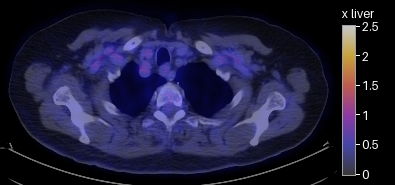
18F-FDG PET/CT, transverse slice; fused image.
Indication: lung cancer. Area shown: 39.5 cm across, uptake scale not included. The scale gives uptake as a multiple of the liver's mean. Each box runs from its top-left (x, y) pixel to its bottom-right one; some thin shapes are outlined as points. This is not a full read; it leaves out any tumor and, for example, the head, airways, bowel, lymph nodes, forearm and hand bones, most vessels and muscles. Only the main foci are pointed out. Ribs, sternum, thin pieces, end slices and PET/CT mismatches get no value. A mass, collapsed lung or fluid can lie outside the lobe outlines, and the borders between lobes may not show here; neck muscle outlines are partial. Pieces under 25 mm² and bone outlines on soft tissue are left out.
Lower neck and top of the chest.
[{"structure": "left upper lobe", "location": "(176, 64) to (230, 115)", "uptake": "mean uptake 0.2 times the liver's"}, {"structure": "right upper lobe", "location": "(112, 63) to (164, 113)", "uptake": "mean uptake 0.2 times the liver's"}, {"structure": "left thyroid lobe", "location": "(163, 43) to (173, 49)"}, {"structure": "right thyroid lobe", "location": "(156, 42) to (162, 45)"}, {"structure": "left deep back muscles", "location": "(174, 121) to (197, 142)", "uptake": "mean uptake 0.3 times the liver's"}, {"structure": "right deep back muscles", "location": "(138, 121) to (165, 144)", "uptake": "mean uptake 0.3 times the liver's"}, {"structure": "left clavicle", "location": "(197, 42) to (212, 54)"}, {"structure": "right clavicle", "location": "(124, 38) to (139, 50)"}, {"structure": "left scapula", "location": "outline (274, 92) (281, 94) (285, 100) (284, 107) (269, 113) (266, 130) (257, 143) (252, 144) (256, 127) (252, 122) (241, 122) (249, 119)", "uptake": "mean uptake 0.3 times the liver's"}, {"structure": "right scapula", "location": "outline (64, 86) (69, 88) (85, 113) (105, 123) (90, 121) (84, 126) (87, 142) (80, 140) (80, 132) (71, 121) (70, 109) (54, 101) (55, 92)", "uptake": "mean uptake 0.3 times the liver's"}, {"structure": "vertebrae (parts of three levels)", "location": "(162, 83) to (174, 88) and (157, 89) to (181, 106) and (155, 111) to (162, 115) and (176, 111) to (183, 115) and (155, 114) to (183, 128) and (186, 118) to (196, 126) and (143, 120) to (152, 125)"}, {"structure": "right ribs", "location": "(108, 71) to (119, 81) and (105, 102) to (117, 114)"}, {"structure": "left ribs", "location": "(216, 70) to (228, 80) and (230, 92) to (241, 107) and (196, 118) to (219, 124)"}]